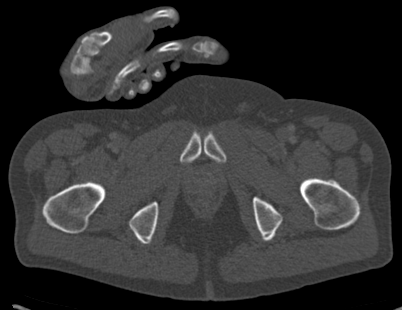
Transverse CT slice, bone window.
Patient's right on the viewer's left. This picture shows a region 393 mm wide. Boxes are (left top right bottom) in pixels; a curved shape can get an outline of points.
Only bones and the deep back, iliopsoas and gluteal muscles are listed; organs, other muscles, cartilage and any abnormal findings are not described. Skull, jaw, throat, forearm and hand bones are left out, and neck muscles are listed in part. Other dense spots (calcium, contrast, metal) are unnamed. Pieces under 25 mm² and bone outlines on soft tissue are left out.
Pelvis.
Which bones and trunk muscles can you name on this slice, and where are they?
On this slice:
- Left ischium: (252 196 282 240)
- Left pubic body: (205 130 225 163)
- Right ischium: (129 201 157 243)
- Right pubic body: (180 130 200 163)
- Left femur: (299 177 359 229)
- Right femur: (42 181 105 233)
- Left gluteus maximus: (223 226 373 282)
- Right gluteus maximus: (35 232 193 282)
- Left iliopsoas: (297 141 327 171)
- Right iliopsoas: (78 149 108 175)